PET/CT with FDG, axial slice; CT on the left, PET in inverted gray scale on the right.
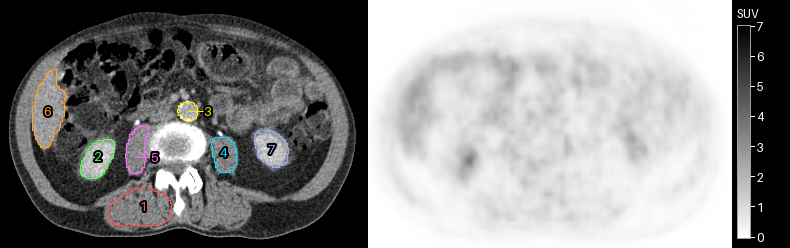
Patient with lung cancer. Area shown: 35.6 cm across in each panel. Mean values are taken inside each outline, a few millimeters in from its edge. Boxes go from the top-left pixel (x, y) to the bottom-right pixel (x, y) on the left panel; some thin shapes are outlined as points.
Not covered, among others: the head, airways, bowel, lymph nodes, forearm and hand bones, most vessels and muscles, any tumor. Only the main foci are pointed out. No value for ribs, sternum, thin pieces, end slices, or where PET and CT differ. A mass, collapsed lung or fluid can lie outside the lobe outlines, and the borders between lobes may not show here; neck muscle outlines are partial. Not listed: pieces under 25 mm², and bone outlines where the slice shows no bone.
Abdomen.
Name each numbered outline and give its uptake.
1: right deep back muscles, SUVmean 0.8
2: right kidney, SUVmean 2.2
3: aorta, SUVmean 1.4
4: left psoas, SUVmean 0.7
5: right psoas, SUVmean 1.1
6: liver, SUVmean 2.0
7: left kidney
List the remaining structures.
Inferior vena cava: (151, 111) to (173, 121)
Left deep back muscles: (188, 186) to (247, 225); SUVmean 0.7
Vertebrae (parts of two levels): outline (169, 123) (184, 123) (199, 129) (205, 140) (204, 152) (197, 158) (188, 158) (194, 145) (184, 133) (155, 135) and (188, 168) to (202, 192) and (155, 169) to (164, 188) and (162, 173) to (194, 192) and (174, 193) to (184, 213)